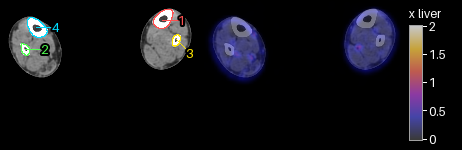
[18F]FDG PET/CT, axial view; CT on the left, PET fused with CT on the right.
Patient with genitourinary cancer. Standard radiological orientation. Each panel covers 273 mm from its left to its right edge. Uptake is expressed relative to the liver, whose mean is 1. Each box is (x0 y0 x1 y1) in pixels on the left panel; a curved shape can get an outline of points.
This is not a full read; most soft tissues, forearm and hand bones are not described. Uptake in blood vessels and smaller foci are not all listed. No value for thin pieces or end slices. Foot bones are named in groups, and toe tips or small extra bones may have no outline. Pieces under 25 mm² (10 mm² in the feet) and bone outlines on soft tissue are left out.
The slice passes through the lower legs.
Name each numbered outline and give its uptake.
1: left tibia, mean uptake 0.1 times the liver's
2: right fibula
3: left fibula
4: right tibia, mean uptake 0.1 times the liver's